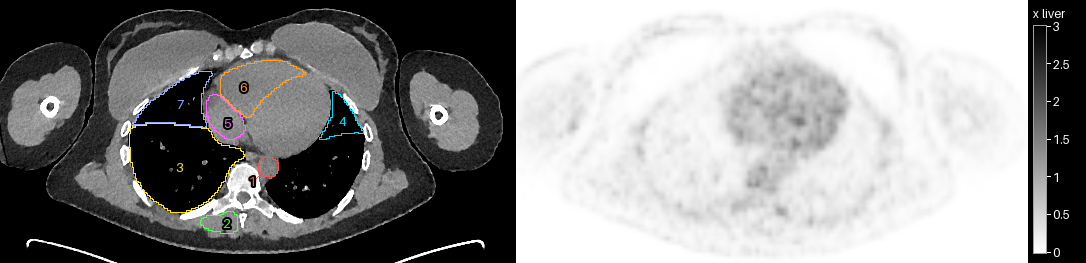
PET/CT with FDG, axial slice; CT on the left, PET in inverted gray scale on the right.
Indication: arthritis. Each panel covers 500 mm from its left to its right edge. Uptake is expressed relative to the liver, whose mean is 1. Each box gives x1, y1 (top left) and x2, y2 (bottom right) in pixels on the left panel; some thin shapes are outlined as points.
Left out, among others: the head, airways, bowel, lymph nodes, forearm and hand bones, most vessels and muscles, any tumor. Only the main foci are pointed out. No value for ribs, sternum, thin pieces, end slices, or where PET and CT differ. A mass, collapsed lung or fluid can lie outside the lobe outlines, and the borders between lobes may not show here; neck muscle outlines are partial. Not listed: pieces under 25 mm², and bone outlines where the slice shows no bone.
The slice passes through the chest.
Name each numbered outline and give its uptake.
1: aorta, mean uptake 0.7 times the liver's
2: right deep back muscles, mean uptake 0.3 times the liver's
3: right lower lobe, mean uptake 0.2 times the liver's
4: left upper lobe, mean uptake 0.2 times the liver's
5: right atrium, mean uptake 0.8 times the liver's
6: right ventricle, mean uptake 0.8 times the liver's
7: right middle lobe, mean uptake 0.1 times the liver's
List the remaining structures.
Left lower lobe: x1=267 y1=133 x2=364 y2=218; mean uptake 0.2 times the liver's
Myocardium: outline 306,74 316,75 327,86 330,116 319,136 307,148 287,156 271,153 258,144 252,134 251,117 261,101 275,89; mean uptake 0.9 times the liver's
Left ventricle: x1=258 y1=81 x2=322 y2=147; mean uptake 0.9 times the liver's
Inferior vena cava: x1=213 y1=131 x2=241 y2=144
Left deep back muscles: x1=246 y1=212 x2=293 y2=236; mean uptake 0.2 times the liver's
Left humerus: x1=430 y1=105 x2=449 y2=124; mean uptake 0.2 times the liver's
Right humerus: x1=40 y1=96 x2=59 y2=116; mean uptake 0.2 times the liver's
Sternum: x1=240 y1=49 x2=252 y2=57
Vertebrae (parts of two levels): x1=213 y1=165 x2=272 y2=218 and x1=239 y1=214 x2=244 y2=227; mean uptake 0.8 times the liver's
Right ribs: x1=134 y1=98 x2=148 y2=114 and x1=121 y1=120 x2=130 y2=136 and x1=121 y1=145 x2=130 y2=164 and x1=132 y1=180 x2=150 y2=205 and x1=180 y1=199 x2=218 y2=219
Left ribs: x1=343 y1=94 x2=357 y2=113 and x1=363 y1=123 x2=371 y2=140 and x1=361 y1=151 x2=370 y2=168 and x1=334 y1=189 x2=353 y2=214 and x1=270 y1=204 x2=302 y2=223